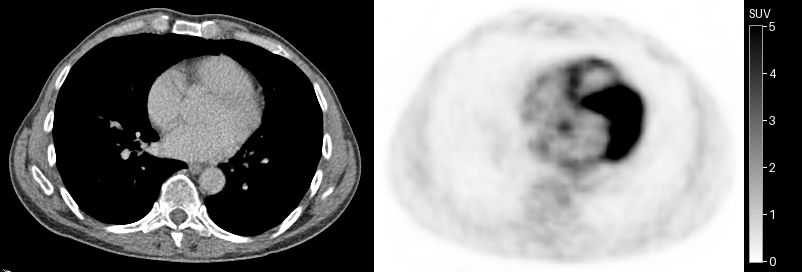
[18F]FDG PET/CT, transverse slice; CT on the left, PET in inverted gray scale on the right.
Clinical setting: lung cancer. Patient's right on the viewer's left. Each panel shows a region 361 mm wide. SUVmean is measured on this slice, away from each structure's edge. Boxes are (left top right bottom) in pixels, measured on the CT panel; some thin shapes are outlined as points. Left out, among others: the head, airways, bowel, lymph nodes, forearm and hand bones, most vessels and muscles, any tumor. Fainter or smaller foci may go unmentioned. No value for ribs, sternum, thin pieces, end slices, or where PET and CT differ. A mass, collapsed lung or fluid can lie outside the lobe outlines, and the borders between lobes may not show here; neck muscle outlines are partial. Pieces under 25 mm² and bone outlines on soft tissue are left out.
Chest.
| Structure | Location | Uptake |
|---|---|---|
| left lower lobe | (205 102 321 235) | SUVmean 0.7 |
| right lower lobe | (53 88 185 224) | SUVmean 0.4 |
| right middle lobe | (60 34 212 122) | SUVmean 0.3 |
| left upper lobe | outline 217,40 250,43 289,60 309,80 316,101 300,102 275,121 262,125 265,119 262,83 249,68 211,42 | SUVmean 0.4 |
| myocardium | (211 89 264 147) | above SUV 5, the top of the scale |
| left atrium | (165 123 229 161) | SUVmean 2.0 |
| right atrium | (146 71 182 130) | SUVmean 1.9 |
| left ventricle | (200 99 245 138) | SUVmean 2.7 |
| right ventricle | (176 54 253 93) | SUVmean 2.9 |
| aorta | (199 168 225 195) and (183 99 198 121) | SUVmean 1.5 |
| left deep back muscles | (183 233 229 253) | SUVmean 0.8 |
| right deep back muscles | (131 231 172 252) | SUVmean 1.0 |
| left scapula | (323 189 330 196) | - |
| right scapula | (32 166 52 193) | - |
| sternum | (172 21 201 35) | - |
| vertebrae (parts of two levels) | (143 174 205 233) and (171 231 181 245) | SUVmean 1.6 |
| right ribs | (56 68 68 87) and (45 112 53 131) and (48 145 55 165) and (62 188 82 219) and outline 156,203 159,206 157,215 140,229 130,232 109,230 108,228 113,226 140,221 149,214 | - |
| left ribs | (277 46 287 56) and (314 85 326 110) and (322 136 330 158) and (311 171 321 196) and outline 201,206 216,226 234,236 247,239 233,241 213,234 198,216 and (271 208 299 238) | - |